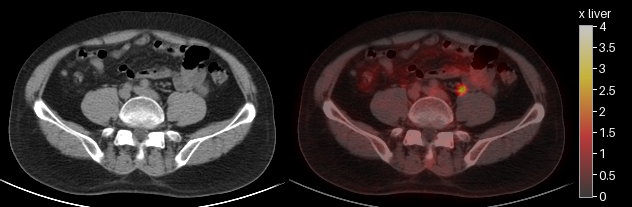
FDG PET/CT, axial view; left: CT; right: fused PET/CT.
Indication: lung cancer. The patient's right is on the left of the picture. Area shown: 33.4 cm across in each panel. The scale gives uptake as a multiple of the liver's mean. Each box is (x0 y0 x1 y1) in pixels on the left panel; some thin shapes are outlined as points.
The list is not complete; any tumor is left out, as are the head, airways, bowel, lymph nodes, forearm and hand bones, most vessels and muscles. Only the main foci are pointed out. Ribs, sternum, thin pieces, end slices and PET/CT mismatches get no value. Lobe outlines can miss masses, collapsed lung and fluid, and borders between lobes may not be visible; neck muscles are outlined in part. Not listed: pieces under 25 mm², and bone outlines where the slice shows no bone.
Lower abdomen, at the iliac crests.
The left common iliac artery is at (141 80 149 86). Right iliac artery at (124 82 130 88). Left common iliac vein: (133 86 158 98). The right common iliac vein is at (119 87 129 99). Left paraspinal muscles (145 150 174 175): about 0.3 x liver. The right paraspinal muscles are at (104 145 134 172), about 0.3 x liver. Left gluteus medius (191 124 248 163): about 0.2 x liver. Right gluteus medius (38 121 86 158): about 0.3 x liver. The left psoas muscle is at (167 93 203 123), about 0.3 x liver. Left iliopsoas muscle at (193 127 213 136). Right psoas muscle, (83 89 118 123), about 0.4 x liver. Right iliacus muscle at (68 123 86 132). Left iliac bone outline 246,104 251,104 254,109 254,116 249,122 202,141 185,163 178,167 176,157 188,142 222,130 236,118: about 0.4 x liver. Right iliac bone outline 38,100 67,127 90,138 102,153 100,160 95,160 76,137 39,117 34,109: about 0.5 x liver. Sacrum at (166 131 179 140) and (152 132 163 140) and (118 130 129 136) and (103 129 112 135). The vertebra is at (120 96 163 123) and (122 136 132 144) and (145 139 157 145) and (139 151 142 157), about 0.6 x liver.
Further areas of uptake in the abdomen or pelvis: (170 86 176 92); up to 3.1 x liver.